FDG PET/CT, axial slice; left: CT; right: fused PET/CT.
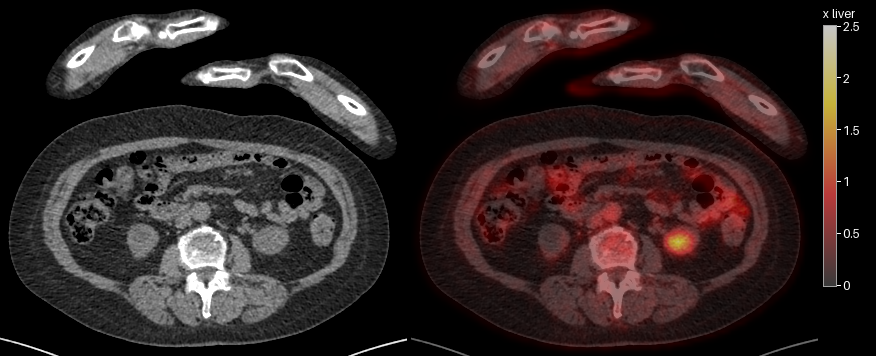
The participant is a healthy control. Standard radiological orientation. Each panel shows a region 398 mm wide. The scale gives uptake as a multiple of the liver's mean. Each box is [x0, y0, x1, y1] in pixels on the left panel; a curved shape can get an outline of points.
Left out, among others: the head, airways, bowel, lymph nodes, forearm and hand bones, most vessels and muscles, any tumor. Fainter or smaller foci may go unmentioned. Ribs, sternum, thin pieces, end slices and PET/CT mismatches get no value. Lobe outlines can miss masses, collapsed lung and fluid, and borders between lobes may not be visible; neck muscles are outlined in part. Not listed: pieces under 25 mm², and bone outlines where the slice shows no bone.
Abdomen.
Anatomy and uptake:
- Left kidney: [250, 226, 289, 255]; about 1.2 x liver
- Right kidney: [127, 226, 159, 260]
- Aorta: [190, 203, 209, 222]; about 0.8 x liver
- IVC: [174, 213, 188, 228]
- Left paraspinal muscles: [214, 282, 281, 321]; about 0.2 x liver
- Right paraspinal muscles: [136, 288, 199, 321]; about 0.2 x liver
- Left psoas muscle: [231, 238, 250, 270]; about 0.2 x liver
- Right psoas muscle: [160, 245, 178, 277]; about 0.2 x liver
- Vertebrae (parts of two levels): [179, 227, 230, 289] and [186, 273, 196, 290] and outline 212,279 218,279 221,287 211,293 208,304 210,315 205,317 202,296 192,289 192,284 196,281 201,282 202,287 207,290; about 0.7 x liver